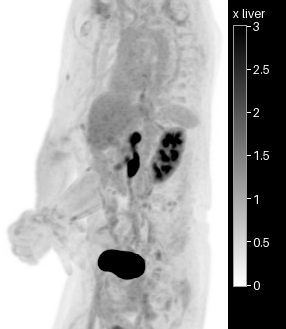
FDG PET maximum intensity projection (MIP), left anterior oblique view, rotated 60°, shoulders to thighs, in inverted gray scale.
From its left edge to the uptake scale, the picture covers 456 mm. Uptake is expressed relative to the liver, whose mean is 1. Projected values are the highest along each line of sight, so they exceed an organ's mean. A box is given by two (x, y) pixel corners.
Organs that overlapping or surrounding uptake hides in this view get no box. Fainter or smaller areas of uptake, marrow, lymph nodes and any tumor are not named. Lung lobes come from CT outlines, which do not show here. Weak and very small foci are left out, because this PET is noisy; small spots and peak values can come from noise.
| Structure | Location | Uptake |
|---|---|---|
| liver | (80, 94)-(147, 167) | projected value about 1.3 x the liver's mean |
| spleen | (153, 102)-(199, 136) | projected value about 0.9 x the liver's mean |
| left kidney | (142, 127)-(186, 189) | peak above 3 times the liver's mean, the top of the scale |
| right kidney | (106, 130)-(143, 180) | peak above 3 times the liver's mean, the top of the scale |
| urinary bladder | (96, 248)-(146, 280) | peak above 3 times the liver's mean, the top of the scale |